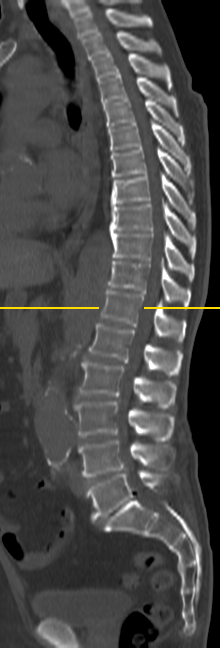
Sagittal CT along the spine; the yellow line, broken over the vertebra, marks the level of the next picture.
The line runs through the body of T12.
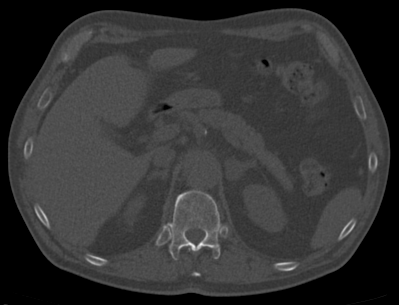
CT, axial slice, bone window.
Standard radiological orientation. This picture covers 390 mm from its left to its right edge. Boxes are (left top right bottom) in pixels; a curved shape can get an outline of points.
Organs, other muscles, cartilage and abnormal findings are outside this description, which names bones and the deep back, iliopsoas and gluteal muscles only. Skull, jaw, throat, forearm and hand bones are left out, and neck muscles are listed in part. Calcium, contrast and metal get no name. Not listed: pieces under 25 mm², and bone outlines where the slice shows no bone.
| Structure | Location |
|---|---|
| T12 | (168 191 219 259) |
| left rib 8 | (353 95 364 117) |
| left rib 9 | (368 152 377 171) |
| left rib 10 | (339 218 355 239) |
| left rib 11 | (275 262 298 270) |
| left rib 12 | (221 226 227 236) |
| right rib 8 | (38 88 50 107) |
| right rib 9 | (24 137 32 156) |
| right rib 10 | (34 203 49 227) |
| right rib 11 | (84 254 106 265) |
| right rib 12 | (156 224 170 245) |
| left paraspinal muscles | (202 251 266 281) |
| right paraspinal muscles | (121 251 189 277) |